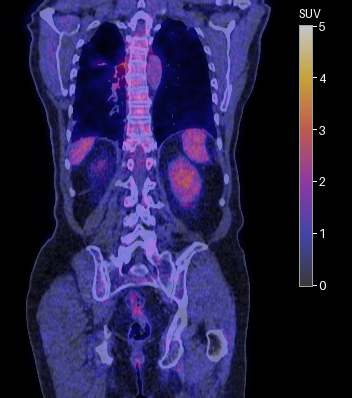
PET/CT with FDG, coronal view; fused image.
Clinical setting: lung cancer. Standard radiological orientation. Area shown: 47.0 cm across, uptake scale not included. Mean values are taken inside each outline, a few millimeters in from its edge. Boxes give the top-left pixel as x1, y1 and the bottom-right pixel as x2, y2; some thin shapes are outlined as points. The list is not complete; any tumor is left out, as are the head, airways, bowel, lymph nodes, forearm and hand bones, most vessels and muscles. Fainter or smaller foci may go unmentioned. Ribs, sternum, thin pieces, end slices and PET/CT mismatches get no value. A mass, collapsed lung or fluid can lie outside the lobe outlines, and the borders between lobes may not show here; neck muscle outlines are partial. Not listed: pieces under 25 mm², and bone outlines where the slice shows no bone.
The plane lies in the back part of the trunk.
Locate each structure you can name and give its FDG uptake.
Left kidney x1=167 y1=156 x2=200 y2=204: SUVmean 2.2. Liver, x1=70 y1=137 x2=93 y2=164, SUVmean 2.1. Left lower lobe, x1=152 y1=32 x2=215 y2=145, SUVmean 0.5. Right lower lobe x1=72 y1=71 x2=124 y2=147: SUVmean 0.7. Left upper lobe: outline 166,21 177,21 184,24 187,30 193,30 202,52 197,48 193,39 187,35 159,31. The right upper lobe is at x1=77 y1=24 x2=123 y2=78, SUVmean 0.6. Spleen x1=182 y1=130 x2=208 y2=162: SUVmean 2.1. Aorta x1=147 y1=54 x2=162 y2=91: SUVmean 1.6. The left deep back muscles are at x1=145 y1=0 x2=163 y2=16 and x1=156 y1=225 x2=165 y2=232, SUVmean 1.2. Right deep back muscles, x1=103 y1=197 x2=127 y2=251 and x1=117 y1=0 x2=135 y2=18, SUVmean 0.8. Left gluteus maximus x1=202 y1=379 x2=215 y2=397: SUVmean 0.7. The right gluteus maximus is at x1=40 y1=274 x2=88 y2=397, SUVmean 0.7. Left gluteus medius, x1=188 y1=252 x2=231 y2=328, SUVmean 0.8. Right gluteus medius x1=72 y1=248 x2=93 y2=297: SUVmean 0.8. Left gluteus minimus: x1=192 y1=314 x2=195 y2=316. The left ilium and ischium are at outline 193,242 203,242 207,247 191,257 184,276 186,322 179,334 182,350 174,365 162,369 159,365 159,360 166,352 166,332 178,311 176,300 170,297 174,272 178,266 176,261, SUVmean 1.0. Right ilium, x1=86 y1=246 x2=107 y2=299, SUVmean 1.2. Right hip bone outline 105,327 109,332 105,340 105,350 106,354 111,359 110,363 101,361 101,357 95,348 97,345 102,344 105,339 105,334 103,333: SUVmean 0.7. The sacrum is at x1=103 y1=250 x2=174 y2=297, SUVmean 1.1. Left clavicle at x1=216 y1=0 x2=230 y2=5. Left femur, x1=207 y1=330 x2=226 y2=361, SUVmean 0.4. Left scapula, outline 230,21 234,21 228,36 228,80 231,89 226,108 221,110 220,105 226,89 228,67 227,39 222,31 219,33 218,29 213,29 208,24 223,26 224,28 and x1=233 y1=0 x2=249 y2=8, SUVmean 0.9. Right scapula outline 47,8 52,9 52,22 59,32 63,30 69,34 76,29 78,24 75,33 68,37 66,33 61,36 57,54 61,85 66,88 65,95 62,95 57,72 56,51 59,44 59,36 40,16 40,11: SUVmean 0.8. Vertebrae (parts of 16 levels), x1=138 y1=0 x2=144 y2=7 and x1=161 y1=9 x2=163 y2=14 and x1=131 y1=11 x2=151 y2=22 and x1=128 y1=21 x2=135 y2=29 and x1=145 y1=23 x2=151 y2=37 and x1=129 y1=38 x2=148 y2=48 and x1=129 y1=49 x2=148 y2=63 and x1=126 y1=64 x2=144 y2=76 and x1=126 y1=77 x2=147 y2=89 and x1=128 y1=90 x2=151 y2=102 and x1=127 y1=105 x2=149 y2=119 and x1=126 y1=120 x2=151 y2=136 and x1=126 y1=139 x2=152 y2=151 and x1=127 y1=158 x2=132 y2=168 and x1=145 y1=158 x2=154 y2=168 and outline 129,176 132,176 132,181 137,188 137,200 132,206 130,188 116,185 117,180 125,182 and x1=142 y1=176 x2=154 y2=202 and x1=124 y1=195 x2=129 y2=206 and outline 148,195 154,205 160,201 163,206 148,207 149,224 142,221 138,215 135,222 130,226 128,218 131,212 135,212 138,205 147,208 and x1=123 y1=216 x2=127 y2=224 and x1=150 y1=216 x2=154 y2=224 and x1=124 y1=223 x2=151 y2=243 and outline 152,231 155,235 155,241 151,244 149,251 145,251 145,248 141,245 136,245 129,254 123,251 122,246 126,248 136,240 141,240 145,244 149,244 152,239 and x1=121 y1=237 x2=122 y2=241, SUVmean 1.7. The right ribs are at x1=87 y1=21 x2=97 y2=29 and x1=116 y1=23 x2=126 y2=27 and x1=126 y1=36 x2=129 y2=40 and x1=76 y1=39 x2=83 y2=48 and x1=72 y1=54 x2=78 y2=63 and x1=70 y1=69 x2=76 y2=78 and x1=70 y1=84 x2=74 y2=95 and x1=68 y1=105 x2=71 y2=117 and x1=67 y1=131 x2=69 y2=140 and x1=122 y1=143 x2=127 y2=151 and x1=65 y1=160 x2=69 y2=168 and x1=70 y1=188 x2=73 y2=194. The left ribs are at x1=154 y1=24 x2=159 y2=29 and x1=194 y1=28 x2=202 y2=37 and x1=149 y1=36 x2=152 y2=44 and x1=204 y1=47 x2=210 y2=55 and x1=209 y1=64 x2=214 y2=70 and x1=211 y1=79 x2=216 y2=89 and x1=211 y1=94 x2=216 y2=104 and x1=213 y1=115 x2=217 y2=125 and x1=217 y1=139 x2=220 y2=149 and x1=153 y1=143 x2=155 y2=149 and x1=224 y1=175 x2=228 y2=183 and x1=219 y1=197 x2=223 y2=204.